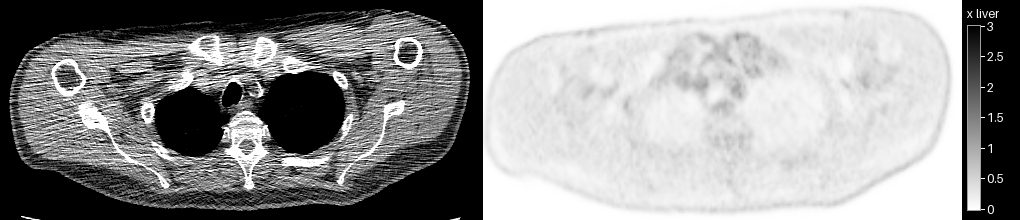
PET/CT with FDG, transverse slice; CT on the left, PET in inverted gray scale on the right.
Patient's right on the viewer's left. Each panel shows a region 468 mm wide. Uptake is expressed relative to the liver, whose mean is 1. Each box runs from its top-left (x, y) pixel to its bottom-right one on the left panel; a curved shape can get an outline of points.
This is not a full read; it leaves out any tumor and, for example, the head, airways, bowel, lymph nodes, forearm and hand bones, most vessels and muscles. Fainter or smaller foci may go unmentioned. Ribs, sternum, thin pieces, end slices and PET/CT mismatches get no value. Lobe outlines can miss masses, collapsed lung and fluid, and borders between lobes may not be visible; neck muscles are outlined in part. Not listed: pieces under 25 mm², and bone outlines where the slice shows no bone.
Thoracic level.
Anatomy and uptake:
- Left upper lobe: (258, 77) to (340, 151); mean uptake 0.2 times the liver's
- Right upper lobe: (160, 90) to (226, 155); mean uptake 0.2 times the liver's
- Left deep back muscles: (254, 157) to (286, 184); mean uptake 0.3 times the liver's
- Right deep back muscles: (211, 159) to (243, 186); mean uptake 0.3 times the liver's
- Left clavicle: (250, 38) to (280, 66); mean uptake 0.6 times the liver's
- Right clavicle: (187, 36) to (225, 64); mean uptake 0.4 times the liver's
- Left humerus: (394, 37) to (421, 68); mean uptake 0.2 times the liver's
- Right humerus: (51, 59) to (85, 97); mean uptake 0.2 times the liver's
- Left scapula: outline (396, 101) (403, 102) (402, 111) (386, 121) (382, 138) (374, 150) (355, 161) (378, 140) (383, 126) (384, 108) (388, 103) and (338, 163) to (352, 183)
- Right scapula: outline (88, 101) (105, 117) (116, 145) (139, 164) (128, 161) (118, 152) (106, 132) (90, 129) (83, 123) (78, 109) and (152, 170) to (167, 187); mean uptake 0.4 times the liver's
- Sternum: (239, 45) to (250, 56) and (226, 47) to (234, 56)
- Vertebrae (parts of two levels): (230, 111) to (259, 125) and (227, 128) to (266, 188); mean uptake 0.5 times the liver's
- Right ribs: (173, 72) to (191, 91) and (142, 102) to (154, 123) and (224, 129) to (229, 137) and (152, 142) to (170, 158)
- Left ribs: (284, 57) to (305, 73) and (333, 71) to (346, 88) and (342, 115) to (351, 134) and (282, 156) to (327, 166)